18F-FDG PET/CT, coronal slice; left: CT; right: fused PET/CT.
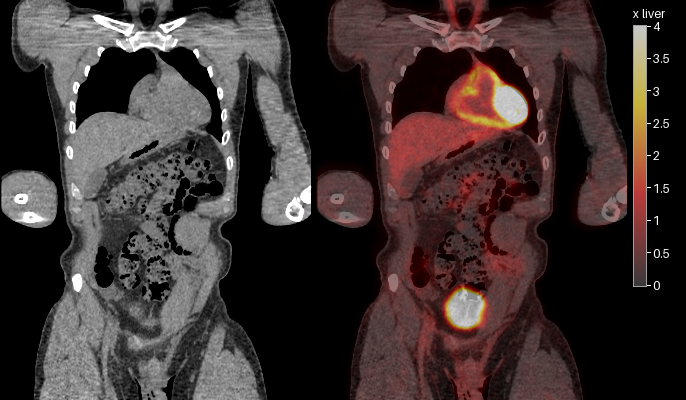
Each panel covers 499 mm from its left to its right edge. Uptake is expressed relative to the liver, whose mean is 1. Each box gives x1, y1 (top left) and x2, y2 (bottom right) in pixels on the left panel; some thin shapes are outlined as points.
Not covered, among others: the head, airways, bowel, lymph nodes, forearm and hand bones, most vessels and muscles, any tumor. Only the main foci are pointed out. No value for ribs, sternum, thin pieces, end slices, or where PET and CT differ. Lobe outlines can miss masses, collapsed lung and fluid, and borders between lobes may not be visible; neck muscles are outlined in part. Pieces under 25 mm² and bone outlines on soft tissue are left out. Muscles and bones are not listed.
The plane lies in the front part of the trunk.
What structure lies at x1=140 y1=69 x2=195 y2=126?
Right ventricle, mean uptake 1.6 times the liver's.
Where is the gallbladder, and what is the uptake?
At x1=82 y1=168 x2=106 y2=198; mean uptake 0.5 times the liver's.
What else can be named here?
Right upper lobe: x1=89 y1=50 x2=154 y2=81; mean uptake 0.2 times the liver's
Liver: x1=73 y1=113 x2=168 y2=192; mean uptake on this slice 1.0 times the whole liver's mean
Right femoral vein: x1=110 y1=325 x2=116 y2=345
Right atrium: x1=129 y1=79 x2=146 y2=107; mean uptake 1.1 times the liver's
Left ventricle: x1=188 y1=97 x2=205 y2=119; above 4 times the liver's mean, the top of the scale
Left upper lobe: outline 178,50 188,51 192,54 197,65 206,70 209,84 216,92 220,111 220,140 210,134 207,129 211,124 212,118 212,108 208,98 188,81 184,80 173,66 168,65 161,59 160,54 171,54; mean uptake 0.2 times the liver's
Right middle lobe: x1=76 y1=78 x2=135 y2=125; mean uptake 0.2 times the liver's
Stomach: outline 169,130 181,130 185,133 185,137 173,141 160,150 147,154 145,157 128,165 119,163 126,155 144,147 156,136; mean uptake 0.8 times the liver's
Myocardium: x1=178 y1=88 x2=210 y2=122; above 4 times the liver's mean, the top of the scale
Urinary bladder: x1=144 y1=318 x2=155 y2=324
Right external iliac or femoral artery: x1=103 y1=315 x2=112 y2=349
On PET there is increased uptake at x1=129 y1=287 x2=168 y2=329, in or next to the urinary bladder (peak above 4 times the liver's mean, the top of the scale). The bladder's uptake reaches beyond its CT outline.